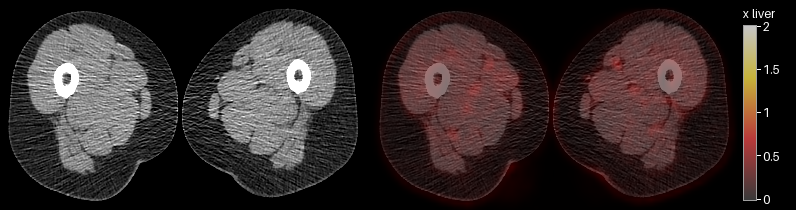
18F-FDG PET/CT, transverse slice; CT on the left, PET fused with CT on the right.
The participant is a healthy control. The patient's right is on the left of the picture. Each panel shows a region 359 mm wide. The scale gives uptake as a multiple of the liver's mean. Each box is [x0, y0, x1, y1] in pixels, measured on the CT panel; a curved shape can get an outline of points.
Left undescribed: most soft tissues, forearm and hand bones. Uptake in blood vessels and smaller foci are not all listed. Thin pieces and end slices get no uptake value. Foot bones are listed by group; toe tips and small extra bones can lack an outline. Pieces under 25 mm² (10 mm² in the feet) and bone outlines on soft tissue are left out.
Thighs.
| Structure | Location | Uptake |
|---|---|---|
| right gluteus maximus | [68, 148, 87, 169] | - |
| left femur | [286, 59, 310, 93] | mean uptake 0.2 times the liver's |
| right femur | [54, 62, 78, 98] | mean uptake 0.2 times the liver's |